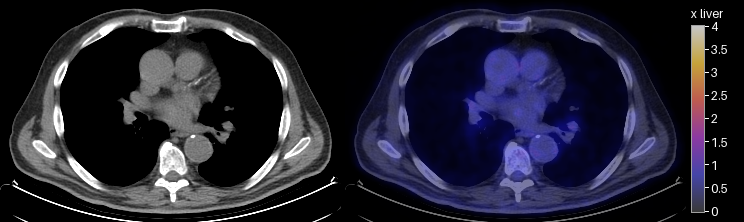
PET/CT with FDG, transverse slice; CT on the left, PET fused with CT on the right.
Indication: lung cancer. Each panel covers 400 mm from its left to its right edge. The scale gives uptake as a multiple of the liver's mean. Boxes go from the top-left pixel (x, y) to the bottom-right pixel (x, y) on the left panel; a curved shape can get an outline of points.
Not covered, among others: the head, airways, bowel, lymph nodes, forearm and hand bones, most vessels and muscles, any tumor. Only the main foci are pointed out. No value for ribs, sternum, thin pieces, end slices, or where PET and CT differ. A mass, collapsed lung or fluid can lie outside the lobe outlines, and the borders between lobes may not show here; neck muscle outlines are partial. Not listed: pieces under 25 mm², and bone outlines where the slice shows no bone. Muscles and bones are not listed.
The slice passes through the chest.
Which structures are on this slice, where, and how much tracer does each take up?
The lower lobe of the left lung is at (198, 101) to (282, 186) and (199, 114) to (219, 125), about 0.2 x liver. The lower lobe of the right lung is at (62, 110) to (168, 185), about 0.3 x liver. Middle lobe of the right lung, (66, 80) to (137, 116), about 0.3 x liver. The upper lobe of the left lung is at (189, 30) to (280, 121), about 0.2 x liver. Upper lobe of the right lung (61, 28) to (168, 111): about 0.2 x liver. Left atrium: (163, 96) to (194, 122). Aorta, (140, 49) to (168, 80) and (186, 133) to (209, 162), about 0.7 x liver. Pulmonary artery (175, 54) to (199, 78): about 0.7 x liver.